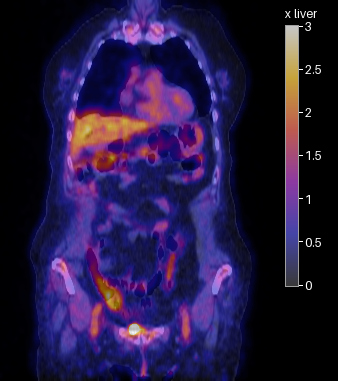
18F-FDG PET/CT, coronal slice; fused image.
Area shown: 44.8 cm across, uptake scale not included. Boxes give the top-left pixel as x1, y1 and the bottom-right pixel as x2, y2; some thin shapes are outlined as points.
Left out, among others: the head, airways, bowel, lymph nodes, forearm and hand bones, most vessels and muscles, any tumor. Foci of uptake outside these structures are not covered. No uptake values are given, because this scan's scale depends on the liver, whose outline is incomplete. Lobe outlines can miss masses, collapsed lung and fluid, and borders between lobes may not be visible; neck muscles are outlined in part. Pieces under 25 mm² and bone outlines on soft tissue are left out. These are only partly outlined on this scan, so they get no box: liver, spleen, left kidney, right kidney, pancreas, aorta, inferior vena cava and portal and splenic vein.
The plane lies in the front part of the trunk.
| Structure | Location |
|---|---|
| bladder | x1=133 y1=325 x2=147 y2=330 |
| middle lobe of the right lung | x1=77 y1=84 x2=124 y2=115 |
| upper lobe of the left lung | x1=151 y1=37 x2=210 y2=115 |
| upper lobe of the right lung | x1=84 y1=41 x2=140 y2=83 |
| stomach with its contents | x1=174 y1=125 x2=203 y2=155 |
| heart muscle | x1=161 y1=87 x2=194 y2=121 |
| right atrium | x1=119 y1=87 x2=131 y2=105 |
| left ventricle | x1=169 y1=94 x2=190 y2=118 |
| right ventricle | x1=136 y1=75 x2=175 y2=124 |
| left external iliac or femoral artery | x1=182 y1=309 x2=189 y2=333 |
| right external iliac or femoral artery | x1=91 y1=306 x2=99 y2=333 |
| pulmonary artery | x1=152 y1=72 x2=157 y2=74 |
| right gluteus minimus | x1=59 y1=278 x2=64 y2=289 |
| left iliopsoas muscle | x1=193 y1=278 x2=213 y2=330 |
| right iliopsoas muscle | x1=70 y1=284 x2=91 y2=330 |
| left iliac bone | x1=213 y1=265 x2=231 y2=293 |
| left pubis | x1=141 y1=328 x2=163 y2=343 |
| right iliac bone | outline 55,259 61,259 64,262 73,287 73,293 68,293 65,278 61,272 55,271 52,268 52,262 |
| right pubis | x1=119 y1=328 x2=139 y2=343 |
| left clavicle | x1=151 y1=22 x2=162 y2=36 |
| right clavicle | x1=123 y1=22 x2=138 y2=36 |
| sternum | x1=131 y1=31 x2=158 y2=43 |
| right ribs | x1=113 y1=34 x2=119 y2=36 and x1=99 y1=41 x2=103 y2=46 and x1=88 y1=62 x2=91 y2=68 and x1=81 y1=78 x2=83 y2=83 and x1=74 y1=94 x2=77 y2=99 and x1=69 y1=112 x2=73 y2=121 and x1=67 y1=131 x2=70 y2=140 and x1=67 y1=156 x2=72 y2=168 |
| left ribs | x1=168 y1=31 x2=173 y2=36 and x1=185 y1=41 x2=188 y2=49 and x1=198 y1=62 x2=201 y2=68 and x1=206 y1=78 x2=209 y2=83 and x1=211 y1=94 x2=214 y2=99 and x1=213 y1=112 x2=217 y2=121 and x1=215 y1=137 x2=218 y2=149 and x1=214 y1=166 x2=217 y2=174 |